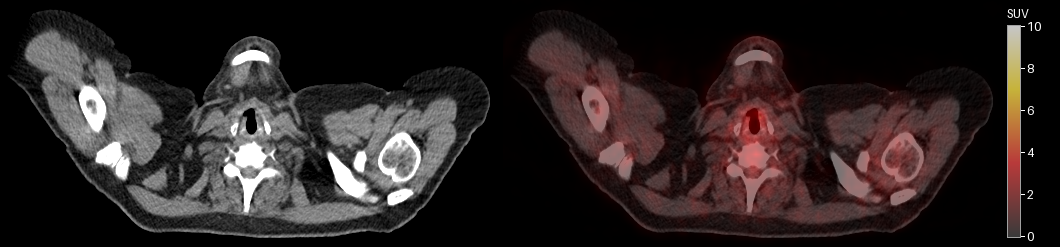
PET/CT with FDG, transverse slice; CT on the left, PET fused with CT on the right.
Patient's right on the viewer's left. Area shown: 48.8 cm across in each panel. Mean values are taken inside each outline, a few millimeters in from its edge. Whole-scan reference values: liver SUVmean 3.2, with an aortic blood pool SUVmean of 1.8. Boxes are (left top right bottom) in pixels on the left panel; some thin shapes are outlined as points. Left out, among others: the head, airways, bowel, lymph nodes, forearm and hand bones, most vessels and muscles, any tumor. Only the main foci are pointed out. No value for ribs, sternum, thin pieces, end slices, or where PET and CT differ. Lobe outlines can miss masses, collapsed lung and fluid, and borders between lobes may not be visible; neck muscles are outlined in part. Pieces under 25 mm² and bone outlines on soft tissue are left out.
Level of the lower cervical spine.
| Structure | Location | Uptake |
|---|---|---|
| left deep back muscles (part) | (254 181 282 212) | SUVmean 1.1 |
| right deep back muscles (part) | (211 178 240 207) | SUVmean 1.0 |
| left clavicle | (330 154 368 197) and (367 195 376 200) | SUVmean 0.9 |
| right clavicle | (116 157 130 178) | - |
| left humerus | (378 132 420 184) | SUVmean 1.5 |
| right humerus | (79 86 105 132) | SUVmean 1.4 |
| left scapula | (388 185 411 204) and (353 152 365 178) | SUVmean 1.1 |
| right scapula | (96 142 121 166) | SUVmean 1.0 |
| cervical vertebrae (parts of two levels) | (229 142 265 166) and (269 150 274 160) and outline 226,165 236,168 243,179 254,179 263,170 276,170 280,175 265,175 261,178 251,191 250,201 245,210 245,188 236,174 225,170 and (226 171 233 175) | SUVmean 2.4 |